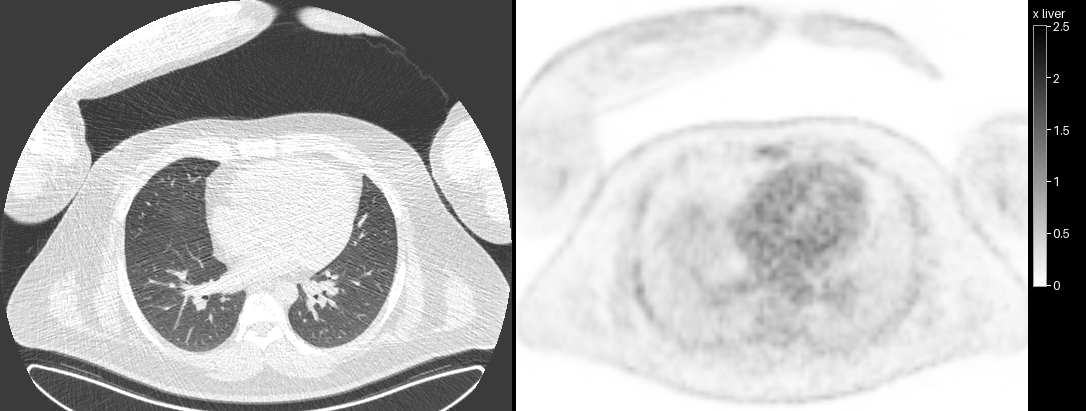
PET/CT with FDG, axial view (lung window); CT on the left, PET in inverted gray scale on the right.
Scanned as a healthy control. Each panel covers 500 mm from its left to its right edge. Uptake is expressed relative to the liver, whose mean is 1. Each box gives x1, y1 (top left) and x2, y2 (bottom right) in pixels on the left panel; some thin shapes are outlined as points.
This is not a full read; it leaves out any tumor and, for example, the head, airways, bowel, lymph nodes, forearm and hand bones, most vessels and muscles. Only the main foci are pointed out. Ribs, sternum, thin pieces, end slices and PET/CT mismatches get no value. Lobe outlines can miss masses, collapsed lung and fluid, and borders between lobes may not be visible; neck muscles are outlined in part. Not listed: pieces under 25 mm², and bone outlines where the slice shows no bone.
The slice passes through the chest.
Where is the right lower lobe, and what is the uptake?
At x1=127 y1=248 x2=244 y2=352; mean uptake 0.4 times the liver's.
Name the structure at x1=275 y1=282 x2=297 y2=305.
Aorta, mean uptake 0.9 times the liver's.
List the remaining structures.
Left ribs: x1=383 y1=188 x2=399 y2=216 and outline 401,263 404,263 402,287 390,313 383,320 388,311 392,288 and outline 282,317 287,328 301,342 318,350 320,354 300,352 284,333 281,325
Right atrium: x1=212 y1=204 x2=263 y2=256; mean uptake 0.8 times the liver's
Sternum: x1=237 y1=141 x2=274 y2=156
Left atrium: x1=237 y1=238 x2=299 y2=279; mean uptake 0.9 times the liver's
Left humerus: x1=477 y1=143 x2=492 y2=167
Left lower lobe: x1=288 y1=259 x2=395 y2=347; mean uptake 0.4 times the liver's
Left deep back muscles: x1=268 y1=341 x2=308 y2=370; mean uptake 0.3 times the liver's
Right ribs: x1=120 y1=189 x2=134 y2=216 and outline 120,261 137,316 154,340 146,336 127,308 118,279 and x1=235 y1=318 x2=245 y2=340
Left upper lobe: x1=330 y1=176 x2=397 y2=267; mean uptake 0.2 times the liver's
Right middle lobe: x1=124 y1=157 x2=220 y2=272; mean uptake 0.3 times the liver's
Vertebrae (parts of two levels): x1=244 y1=301 x2=265 y2=323 and x1=269 y1=328 x2=279 y2=334 and x1=248 y1=331 x2=254 y2=336 and x1=244 y1=332 x2=280 y2=348
Right humerus: x1=26 y1=127 x2=43 y2=152; mean uptake 0.3 times the liver's
Left ventricle: x1=269 y1=178 x2=345 y2=259; mean uptake 0.8 times the liver's
Right ventricle: x1=231 y1=160 x2=323 y2=228; mean uptake 0.8 times the liver's
Right deep back muscles: x1=220 y1=343 x2=259 y2=371; mean uptake 0.3 times the liver's
Myocardium: outline 324,167 342,172 350,183 354,195 353,223 347,242 333,259 320,267 303,267 298,261 322,254 340,233 346,205 343,186 334,177 315,179 300,192 293,211 268,234 266,224 300,178; mean uptake 0.6 times the liver's